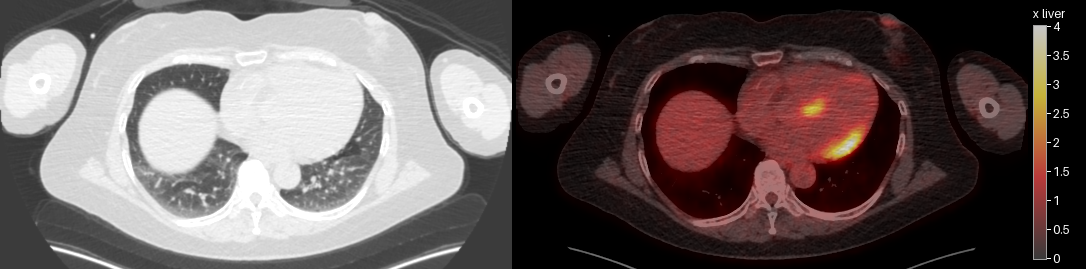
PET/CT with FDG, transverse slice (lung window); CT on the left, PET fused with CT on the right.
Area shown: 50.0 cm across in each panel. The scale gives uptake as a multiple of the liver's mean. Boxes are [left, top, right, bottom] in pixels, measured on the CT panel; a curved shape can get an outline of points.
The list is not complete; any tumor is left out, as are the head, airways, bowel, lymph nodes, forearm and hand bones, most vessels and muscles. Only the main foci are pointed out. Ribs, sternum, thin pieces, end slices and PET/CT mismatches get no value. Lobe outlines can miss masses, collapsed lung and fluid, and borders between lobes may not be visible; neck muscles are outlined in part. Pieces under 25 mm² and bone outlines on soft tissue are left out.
Lower chest and upper abdomen.
Liver [143, 95, 211, 165]: mean uptake on this slice 1.0 times the whole liver's mean. The left lower lobe is at [279, 151, 374, 211], mean uptake 0.4 times the liver's. Right lower lobe [127, 123, 246, 217]: mean uptake 0.4 times the liver's. Right middle lobe, [126, 63, 229, 133], mean uptake 0.2 times the liver's. Left upper lobe [342, 85, 383, 163]: mean uptake 0.2 times the liver's. The myocardium is at outline 326,75 344,75 354,82 360,98 359,115 353,131 339,148 322,157 304,157 300,150 319,149 333,141 345,128 351,114 351,90 337,80 318,86 300,108 294,111 283,109 284,104 306,84, mean uptake 2.0 times the liver's. Left atrium, [251, 127, 299, 157], mean uptake 0.8 times the liver's. Right atrium [221, 92, 259, 137]: mean uptake 0.8 times the liver's. The left ventricle is at [277, 81, 351, 149], mean uptake 1.1 times the liver's. The right ventricle is at [257, 64, 327, 105], mean uptake 0.8 times the liver's. The aorta is at [273, 164, 300, 190] and [257, 100, 271, 119], mean uptake 0.9 times the liver's. Left deep back muscles [260, 213, 303, 232]: mean uptake 0.3 times the liver's. Right deep back muscles, [211, 213, 251, 235], mean uptake 0.3 times the liver's. Left humerus [463, 97, 483, 117]: mean uptake 0.3 times the liver's. Right humerus [30, 73, 50, 93]: mean uptake 0.3 times the liver's. Sternum: [237, 50, 266, 65]. Vertebrae (parts of two levels): [229, 161, 283, 217] and [252, 213, 260, 232]. Right ribs at [129, 72, 143, 89] and [120, 113, 125, 131] and [123, 150, 133, 178] and outline 236,189 240,193 240,199 223,217 203,225 181,226 174,222 174,219 196,219 217,212 226,205. Left ribs: [357, 73, 371, 88] and [383, 101, 390, 114] and [380, 133, 388, 154] and outline 365,187 364,195 353,208 339,217 317,220 286,213 270,197 273,188 283,201 295,209 305,213 322,213 350,203.